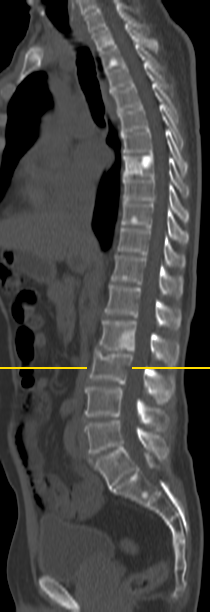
Sagittal CT along the spine; the yellow line, broken over the vertebra, marks the level of the next picture.
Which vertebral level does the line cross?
The slice is at L3.
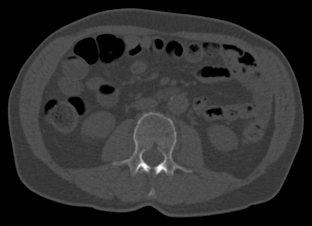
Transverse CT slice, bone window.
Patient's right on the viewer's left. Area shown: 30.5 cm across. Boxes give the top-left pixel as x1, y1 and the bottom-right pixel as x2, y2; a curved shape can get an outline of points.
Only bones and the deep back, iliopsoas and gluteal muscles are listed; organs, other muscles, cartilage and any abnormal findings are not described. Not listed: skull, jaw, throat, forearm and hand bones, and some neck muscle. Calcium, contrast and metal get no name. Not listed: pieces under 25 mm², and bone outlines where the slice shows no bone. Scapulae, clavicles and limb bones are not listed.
| Structure | Location |
|---|---|
| L3 vertebra | x1=112 y1=113 x2=191 y2=175 |
| left deep back muscles | x1=159 y1=174 x2=222 y2=203 |
| right deep back muscles | x1=82 y1=168 x2=147 y2=199 |
| left psoas | x1=179 y1=123 x2=202 y2=164 |
| right psoas | x1=102 y1=120 x2=130 y2=158 |